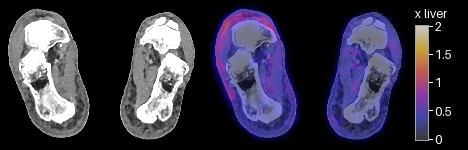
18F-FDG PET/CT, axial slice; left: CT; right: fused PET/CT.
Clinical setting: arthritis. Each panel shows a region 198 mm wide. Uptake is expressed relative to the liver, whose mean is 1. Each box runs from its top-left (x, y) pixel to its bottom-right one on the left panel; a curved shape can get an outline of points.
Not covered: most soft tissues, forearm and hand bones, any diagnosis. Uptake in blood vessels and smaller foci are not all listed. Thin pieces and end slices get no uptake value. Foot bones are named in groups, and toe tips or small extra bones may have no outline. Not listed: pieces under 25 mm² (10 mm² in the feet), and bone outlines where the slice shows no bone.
Ankle or foot level.
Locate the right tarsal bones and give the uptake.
At (19, 18) to (74, 121); about 0.2 x liver.
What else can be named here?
Left tarsal bones: (138, 16) to (187, 123); about 0.1 x liver
A focus of increased uptake lies in the right ankle or foot, next to the right tarsal bones, at (12, 15) to (40, 46); up to 1.1 x liver. There is a focus of increased uptake in the right ankle or foot, next to the right tarsal bones (up to 1.0 x liver), at (53, 18) to (66, 29). Blood vessels and other physiologic uptake can look like this, as can disease.